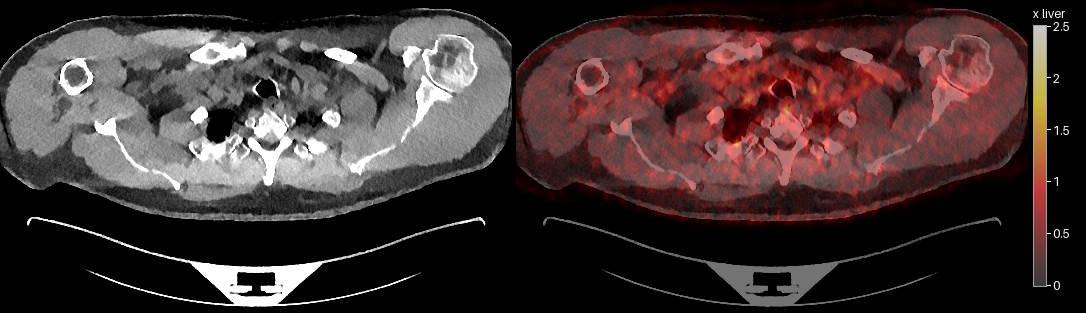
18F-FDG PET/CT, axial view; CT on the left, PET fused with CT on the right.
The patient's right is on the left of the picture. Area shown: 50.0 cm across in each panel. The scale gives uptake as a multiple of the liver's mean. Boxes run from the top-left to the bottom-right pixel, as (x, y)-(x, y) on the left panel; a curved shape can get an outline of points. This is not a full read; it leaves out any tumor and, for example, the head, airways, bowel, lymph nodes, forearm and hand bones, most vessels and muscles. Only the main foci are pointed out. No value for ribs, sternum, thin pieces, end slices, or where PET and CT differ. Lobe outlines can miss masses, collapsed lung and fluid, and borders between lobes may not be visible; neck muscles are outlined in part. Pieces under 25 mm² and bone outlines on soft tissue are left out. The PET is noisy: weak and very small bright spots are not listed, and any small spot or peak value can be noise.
Lower neck and top of the chest.
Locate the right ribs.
At (191, 107)-(207, 122) and (246, 119)-(254, 126) and (214, 135)-(243, 157) and (188, 143)-(210, 159).
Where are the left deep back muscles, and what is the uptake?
At (277, 154)-(305, 182); mean uptake 0.5 times the liver's.
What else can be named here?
Left scapula: outline (424, 74) (437, 86) (450, 91) (449, 98) (434, 102) (398, 147) (373, 157) (361, 173) (353, 171) (351, 166) (365, 157) (397, 144) (413, 125) (418, 111) (416, 94) and (405, 46)-(420, 64); mean uptake 0.5 times the liver's
Vertebrae (parts of two levels): (253, 114)-(286, 137) and (232, 138)-(258, 161) and (281, 138)-(289, 142) and outline (288, 142) (291, 144) (283, 149) (275, 162) (272, 184) (265, 184) (267, 163) (253, 148) (261, 148) (271, 154) (281, 143) and (292, 145)-(307, 157); mean uptake 0.7 times the liver's
Left humerus: (424, 34)-(476, 91); mean uptake 0.5 times the liver's
Left clavicle: (319, 46)-(354, 62)
Right clavicle: (192, 39)-(246, 62); mean uptake 0.6 times the liver's
Left upper lobe: (312, 109)-(321, 124)
Left ribs: (323, 111)-(340, 125) and (285, 115)-(293, 126) and (302, 138)-(331, 153)
Right upper lobe: (202, 106)-(237, 147)
Right deep back muscles: (231, 155)-(263, 182); mean uptake 0.4 times the liver's
Right humerus: (60, 57)-(92, 94); mean uptake 0.4 times the liver's
Right scapula: outline (109, 119) (114, 120) (117, 137) (132, 161) (165, 172) (173, 181) (177, 181) (178, 188) (173, 187) (162, 174) (152, 171) (146, 173) (136, 168) (126, 159) (114, 137) (101, 136) (95, 123) (105, 123)